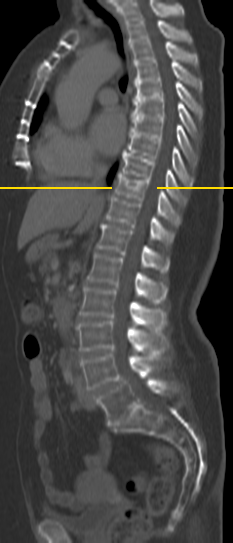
Sagittal CT along the spine; the yellow line, broken over the vertebra, marks the level of the next picture.
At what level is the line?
The slice is at T10.
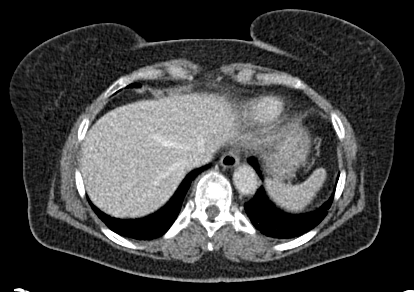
CT, axial slice, soft-tissue window.
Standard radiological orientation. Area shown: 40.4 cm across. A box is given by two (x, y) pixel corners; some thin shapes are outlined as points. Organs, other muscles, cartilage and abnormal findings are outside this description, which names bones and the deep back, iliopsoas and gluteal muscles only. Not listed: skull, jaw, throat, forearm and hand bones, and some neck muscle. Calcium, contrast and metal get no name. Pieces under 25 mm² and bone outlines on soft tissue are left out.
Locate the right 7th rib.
At (78, 120)-(87, 141).
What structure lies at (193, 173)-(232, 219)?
T10 vertebra.
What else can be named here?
Right 6th rib: (105, 79)-(123, 96)
Right 10th rib: outline (191, 202) (194, 206) (185, 225) (172, 235) (164, 237)
Left 7th rib: (332, 114)-(343, 139)
Left 9th rib: (275, 231)-(316, 250)
Right 8th rib: (76, 171)-(84, 196)
Right 9th rib: (104, 229)-(138, 248)
Part of T9: (199, 219)-(223, 235)
Left 10th rib: (232, 208)-(254, 233)
Left deep back muscles: (215, 227)-(261, 256)
Right deep back muscles: (165, 225)-(206, 256)
Left 8th rib: (334, 171)-(345, 200)